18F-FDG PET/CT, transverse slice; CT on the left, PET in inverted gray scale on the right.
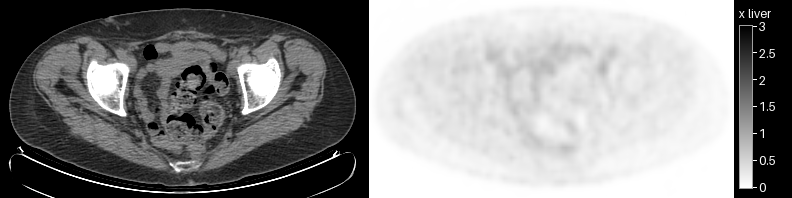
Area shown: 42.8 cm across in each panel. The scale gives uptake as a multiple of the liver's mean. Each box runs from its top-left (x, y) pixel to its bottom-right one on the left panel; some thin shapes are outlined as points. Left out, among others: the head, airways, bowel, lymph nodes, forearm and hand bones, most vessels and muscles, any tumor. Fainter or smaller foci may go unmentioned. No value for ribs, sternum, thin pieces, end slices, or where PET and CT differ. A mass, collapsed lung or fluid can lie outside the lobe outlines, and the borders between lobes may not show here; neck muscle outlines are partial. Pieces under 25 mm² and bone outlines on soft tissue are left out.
Pelvic level.
On this slice:
- Left external iliac or femoral artery: (239, 46) to (248, 56)
- Right external iliac or femoral artery: (116, 49) to (125, 59)
- Left external iliac or femoral vein: (228, 54) to (240, 74)
- Right external iliac or femoral vein: (124, 56) to (134, 72)
- Left gluteus maximus: outline (312, 99) (315, 101) (314, 109) (300, 125) (265, 141) (231, 162) (217, 167) (209, 165) (217, 151) (249, 127) (294, 104); mean uptake 0.2 times the liver's
- Right gluteus maximus: outline (59, 106) (72, 108) (116, 129) (136, 144) (155, 153) (164, 166) (158, 169) (129, 161) (79, 136) (62, 120) (56, 108); mean uptake 0.3 times the liver's
- Left gluteus medius: (290, 48) to (321, 100); mean uptake 0.3 times the liver's
- Right gluteus medius: (35, 52) to (70, 105); mean uptake 0.4 times the liver's
- Left gluteus minimus: (274, 49) to (297, 101); mean uptake 0.2 times the liver's
- Right gluteus minimus: outline (71, 56) (77, 58) (78, 76) (94, 104) (77, 94) (65, 80) (65, 68); mean uptake 0.4 times the liver's
- Left iliopsoas: (245, 40) to (277, 62); mean uptake 0.3 times the liver's
- Right iliopsoas: (86, 41) to (117, 63); mean uptake 0.4 times the liver's
- Left ilium and acetabulum: (238, 57) to (280, 114); mean uptake 0.3 times the liver's
- Right ilium and acetabulum: (87, 60) to (128, 115); mean uptake 0.4 times the liver's
- Coccyx or lowest sacrum: (171, 162) to (198, 171)